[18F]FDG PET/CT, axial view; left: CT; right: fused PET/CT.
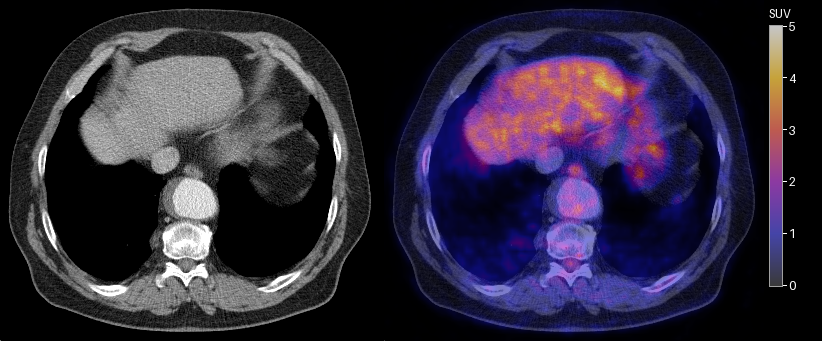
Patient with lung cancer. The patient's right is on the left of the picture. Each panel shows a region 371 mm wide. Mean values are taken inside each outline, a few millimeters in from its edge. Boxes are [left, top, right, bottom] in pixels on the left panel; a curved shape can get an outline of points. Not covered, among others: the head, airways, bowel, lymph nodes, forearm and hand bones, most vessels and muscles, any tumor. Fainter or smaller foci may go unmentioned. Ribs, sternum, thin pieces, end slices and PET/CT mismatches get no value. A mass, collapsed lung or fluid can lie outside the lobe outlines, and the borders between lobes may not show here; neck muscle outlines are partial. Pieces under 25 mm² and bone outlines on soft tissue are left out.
Lower chest and upper abdomen.
On this slice:
Liver: [82, 56, 242, 163]; mean SUV 2.6
Lower lobe of the left lung: [215, 134, 334, 277]; mean SUV 0.4
Lower lobe of the right lung: [46, 121, 165, 280]; mean SUV 0.6
Middle lobe of the right lung: outline 99,68 103,70 92,87 88,104 72,123 59,127 62,114 70,102 84,90
Upper lobe of the left lung: [304, 99, 326, 133]
Heart muscle: [224, 136, 248, 157]
Aorta: [172, 178, 217, 218]; mean SUV 1.7
IVC: [152, 147, 178, 173]; mean SUV 1.3
Left paraspinal muscles: [192, 281, 249, 306]; mean SUV 1.0
Right paraspinal muscles: [126, 279, 180, 309]; mean SUV 0.8
Vertebra: [163, 224, 209, 260] and [155, 268, 208, 286]; mean SUV 1.3
Right ribs: [39, 147, 46, 175] and [42, 211, 57, 250] and [92, 285, 128, 295]
Left ribs: [333, 134, 340, 161] and [327, 199, 335, 230] and [258, 271, 299, 292]